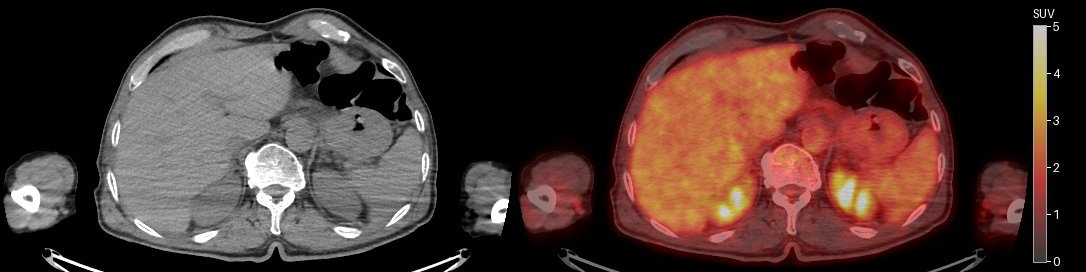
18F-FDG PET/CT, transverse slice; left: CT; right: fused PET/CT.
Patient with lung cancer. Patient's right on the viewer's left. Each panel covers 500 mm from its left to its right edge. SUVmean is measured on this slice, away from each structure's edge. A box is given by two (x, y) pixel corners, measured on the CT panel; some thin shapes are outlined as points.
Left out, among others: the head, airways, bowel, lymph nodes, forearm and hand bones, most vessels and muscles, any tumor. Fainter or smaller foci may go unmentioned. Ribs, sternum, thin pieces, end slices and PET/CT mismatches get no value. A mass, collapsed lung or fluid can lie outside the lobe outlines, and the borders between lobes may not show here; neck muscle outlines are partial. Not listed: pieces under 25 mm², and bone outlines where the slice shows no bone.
Abdominal level.
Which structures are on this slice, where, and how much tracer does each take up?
Left adrenal: (320, 153)-(328, 160). The right adrenal is at (231, 161)-(234, 171). The left kidney is at (314, 170)-(359, 217), mean SUV 4.4, above the liver. Right kidney, (194, 181)-(239, 224), mean SUV 3.7, above the liver. Liver, (115, 44)-(290, 232), mean SUV 2.5. Spleen (346, 128)-(420, 220): mean SUV 2.3, similar to the liver. Stomach with its contents (321, 105)-(391, 161): mean SUV 1.8, below the liver. Aorta, (286, 121)-(313, 151), mean SUV 2.0, below the liver. IVC at (232, 139)-(243, 149). The left paraspinal muscles are at (283, 210)-(335, 247), mean SUV 0.8. Right paraspinal muscles, (219, 210)-(268, 247), mean SUV 0.8. Left humerus (492, 199)-(507, 222): mean SUV 0.6. The right humerus is at (12, 185)-(39, 212), mean SUV 0.5. Vertebrae (parts of two levels), (246, 144)-(304, 198) and (258, 193)-(268, 198) and outline (258, 197) (275, 205) (293, 199) (279, 215) (278, 233) (271, 231) (272, 213) (268, 207) (257, 200), mean SUV 2.0. The right ribs are at (129, 81)-(135, 88) and (112, 122)-(119, 145) and (108, 173)-(117, 200) and (135, 220)-(160, 236) and (195, 231)-(217, 241). Left ribs: (390, 66)-(405, 82) and (415, 112)-(423, 131) and (422, 155)-(428, 180) and (388, 206)-(408, 225) and (334, 227)-(359, 237).
Increased uptake in or close to the left kidney lies at (322, 180)-(337, 206) and (341, 192)-(350, 212); brightest of these: peak above the display maximum of SUV 5. On PET there is increased uptake at (203, 205)-(215, 218) and (215, 189)-(226, 209), in or next to the right kidney (highest among them: peak above the display maximum of SUV 5).